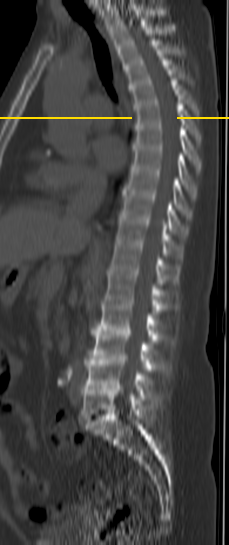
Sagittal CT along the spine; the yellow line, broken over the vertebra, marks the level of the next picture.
The line runs through the body of T6.
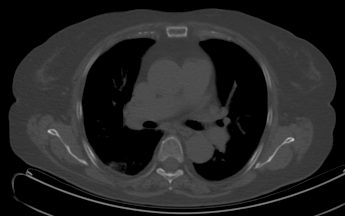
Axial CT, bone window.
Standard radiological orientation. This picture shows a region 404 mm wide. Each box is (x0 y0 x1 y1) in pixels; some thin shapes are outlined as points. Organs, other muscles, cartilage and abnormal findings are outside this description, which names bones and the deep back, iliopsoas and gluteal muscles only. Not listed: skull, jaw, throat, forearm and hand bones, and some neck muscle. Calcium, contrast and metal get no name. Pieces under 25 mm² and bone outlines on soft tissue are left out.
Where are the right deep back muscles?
At (140 175 165 189).
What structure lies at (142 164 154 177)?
Right 7th rib.
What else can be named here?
Left scapula: (256 137 293 167)
Left deep back muscles: (175 177 200 192)
Right 6th rib: (83 141 97 167)
Right scapula: (48 129 86 163)
T6 vertebra: (158 137 182 162) and (157 169 182 182)
Left 6th rib: (245 145 262 172)
Right 4th rib: (84 53 97 74)
Sternum: (166 26 187 37)
Left 4th rib: (262 65 271 88)
Left 5th rib: (267 109 271 125)
Right 5th rib: (77 103 80 119)